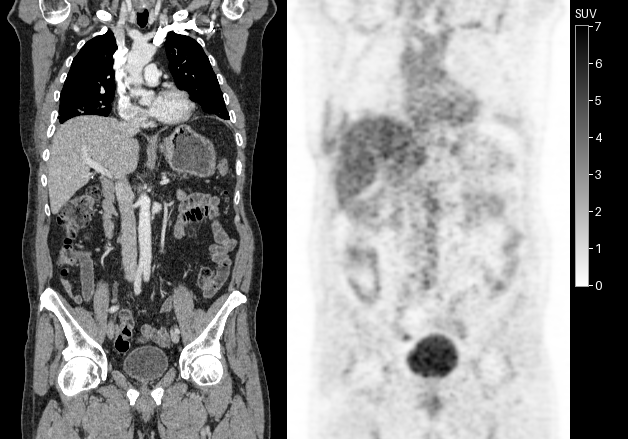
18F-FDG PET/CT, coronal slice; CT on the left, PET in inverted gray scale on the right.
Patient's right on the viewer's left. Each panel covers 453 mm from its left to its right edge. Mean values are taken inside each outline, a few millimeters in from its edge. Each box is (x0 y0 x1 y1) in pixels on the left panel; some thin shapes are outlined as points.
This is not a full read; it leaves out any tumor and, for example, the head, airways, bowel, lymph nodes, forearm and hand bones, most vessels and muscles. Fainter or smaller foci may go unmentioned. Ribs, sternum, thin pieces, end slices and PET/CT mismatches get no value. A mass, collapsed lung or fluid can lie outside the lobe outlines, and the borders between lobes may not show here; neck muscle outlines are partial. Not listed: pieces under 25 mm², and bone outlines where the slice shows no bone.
The plane lies in the middle of the trunk.
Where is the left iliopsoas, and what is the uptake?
At (173 289 226 342) and (207 377 230 414); SUVmean 0.8.
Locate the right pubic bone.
At (127 388 138 404).
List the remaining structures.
Left ilium and acetabulum: outline 235,290 244,296 245,301 235,305 225,317 222,332 218,338 219,356 199,357 194,363 187,366 189,370 187,377 181,376 178,371 178,362 183,348 204,331 229,295; SUVmean 1.2
Right ribs: (93 27 106 35) and (77 40 84 48) and (66 56 72 65) and (60 73 65 81) and (54 91 59 100) and (51 111 56 121) and (47 124 53 136) and (42 150 48 159) and (41 175 45 185) and (45 204 49 214)
Right ilium and acetabulum: outline 48,287 55,292 65,310 81,329 100,345 107,365 107,374 104,379 101,378 101,370 91,363 87,361 68,362 65,359 63,350 68,346 68,340 62,323 55,312 44,306 40,309 40,296; SUVmean 1.2
Right common iliac artery: (134 268 142 293)
Left gluteus medius: (237 313 248 359); SUVmean 0.9
Pulmonary artery: (143 64 159 85); SUVmean 3.0
Right middle lobe: (58 92 112 121); SUVmean 0.8
Left femur: (191 355 222 385); SUVmean 0.7
Left iliac artery: (174 326 178 332)
Left ventricle: (155 94 184 120); SUVmean 2.8
Right clavicle: (97 9 109 20); SUVmean 0.8
Left iliac vein: (170 330 178 342)
Pancreas: (162 171 186 178)
Liver: (48 115 138 213); SUVmean 3.6
Urinary bladder: (123 345 167 379); peak SUV 6.7 in this picture
Left pubic bone: (151 387 162 404); SUVmean 1.1
Inferior vena cava: (115 174 136 278) and (120 118 138 136); SUVmean 2.1
Left upper lobe: (164 32 228 118); SUVmean 0.6
Left clavicle: (173 9 186 20); SUVmean 0.7
Right gluteus medius: (34 317 51 381); SUVmean 0.9
Right iliac artery: (109 305 117 312)
Myocardium: outline 167,87 175,87 187,92 187,95 194,103 194,110 189,118 175,125 162,125 156,121 171,120 180,116 185,110 185,104 180,96 175,93 160,95 160,91; SUVmean 2.4
Portal and splenic vein: outline 88,158 108,169 112,174 112,179 89,166 85,162 and (160 178 168 183); SUVmean 2.7
Right iliopsoas: (62 285 107 341) and (68 399 83 419); SUVmean 0.8
Right iliac vein: (106 322 114 338)
Right atrium: (117 96 142 119); SUVmean 2.7
Right upper lobe: (60 31 115 96); SUVmean 0.6
Stomach: (160 126 215 177); SUVmean 1.6
Left ribs: (174 26 187 35) and (197 38 203 46) and (209 55 213 65) and (217 74 222 83) and (223 94 227 104) and (229 111 234 121) and (235 133 241 145) and (237 161 239 174) and (235 191 239 203)
Right femur: (58 357 97 396); SUVmean 0.8
Right gluteus minimus: (50 313 65 371); SUVmean 0.9
Left common iliac artery: (144 266 149 280)
Right humerus: (39 0 69 23); SUVmean 0.6
Right thyroid lobe: (129 9 134 21)
Left gluteus minimus: (223 312 239 368); SUVmean 1.0
Left thyroid lobe: (148 9 153 23)
Aorta: (125 44 154 103) and (137 194 150 267); SUVmean 2.8
Left atrium: (148 97 159 116)
Left humerus: (222 0 243 19); SUVmean 0.6